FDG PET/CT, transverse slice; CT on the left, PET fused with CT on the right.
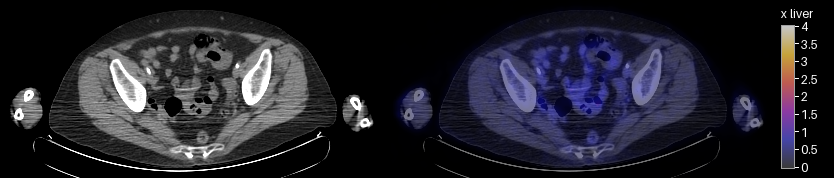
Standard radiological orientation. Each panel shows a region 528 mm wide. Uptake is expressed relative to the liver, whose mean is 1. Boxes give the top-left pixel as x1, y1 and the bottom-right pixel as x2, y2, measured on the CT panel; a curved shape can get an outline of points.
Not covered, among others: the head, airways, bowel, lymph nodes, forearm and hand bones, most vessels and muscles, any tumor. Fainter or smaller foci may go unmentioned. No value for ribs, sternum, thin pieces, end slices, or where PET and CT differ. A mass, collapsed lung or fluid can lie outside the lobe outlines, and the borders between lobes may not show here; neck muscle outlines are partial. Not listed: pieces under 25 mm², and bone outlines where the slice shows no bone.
Pelvis.
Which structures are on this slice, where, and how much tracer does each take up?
The left external iliac artery is at x1=235 y1=63 x2=239 y2=68. Right external iliac artery: x1=146 y1=67 x2=151 y2=73. Left external iliac vein: x1=232 y1=68 x2=237 y2=77. Right external iliac vein: x1=147 y1=75 x2=153 y2=84. Left gluteus maximus outline 296,100 302,103 301,110 297,114 265,128 237,147 229,147 231,139 256,116: mean uptake 0.2 times the liver's. Right gluteus maximus, outline 85,109 106,113 153,136 168,149 169,153 163,154 109,134 92,121, mean uptake 0.3 times the liver's. Left gluteus medius, x1=259 y1=53 x2=304 y2=110, mean uptake 0.3 times the liver's. The right gluteus medius is at x1=79 y1=68 x2=115 y2=112 and x1=122 y1=114 x2=128 y2=118, mean uptake 0.3 times the liver's. Left gluteus minimus, x1=264 y1=52 x2=286 y2=98, mean uptake 0.3 times the liver's. The right gluteus minimus is at outline 101,62 105,64 111,84 124,105 116,102 103,86 98,74 98,64, mean uptake 0.3 times the liver's. Left iliopsoas, outline 268,40 271,41 271,45 261,52 256,62 244,75 240,75 241,63 259,45, mean uptake 0.3 times the liver's. Right iliopsoas, outline 112,51 139,66 144,71 144,81 142,83 137,81 117,59 111,58 109,53, mean uptake 0.3 times the liver's. Left ilium x1=242 y1=50 x2=271 y2=104: mean uptake 0.5 times the liver's. The right ilium is at x1=110 y1=59 x2=145 y2=111, mean uptake 0.5 times the liver's. Coccyx or lowest sacrum: x1=171 y1=144 x2=223 y2=157.